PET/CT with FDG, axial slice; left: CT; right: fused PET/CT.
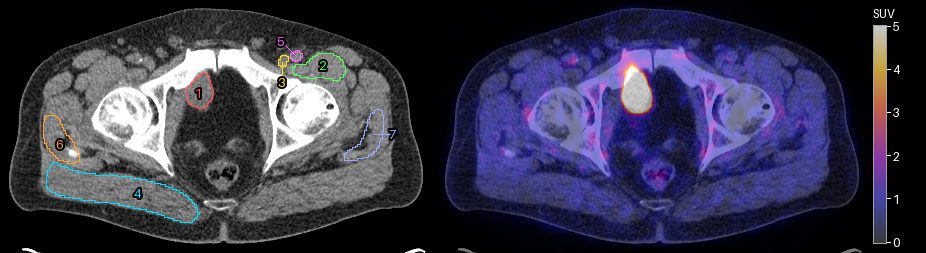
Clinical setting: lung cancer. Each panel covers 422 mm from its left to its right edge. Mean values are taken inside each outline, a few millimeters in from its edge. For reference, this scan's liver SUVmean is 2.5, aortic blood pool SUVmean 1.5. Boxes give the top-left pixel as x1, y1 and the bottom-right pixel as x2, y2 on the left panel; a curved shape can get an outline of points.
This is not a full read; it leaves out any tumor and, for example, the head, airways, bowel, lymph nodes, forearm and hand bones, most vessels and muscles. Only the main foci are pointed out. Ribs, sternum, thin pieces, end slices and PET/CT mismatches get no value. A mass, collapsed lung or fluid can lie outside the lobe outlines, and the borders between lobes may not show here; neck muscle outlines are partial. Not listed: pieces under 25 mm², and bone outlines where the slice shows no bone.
The slice passes through the pelvis.
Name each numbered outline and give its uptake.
1: urinary bladder, peak over SUV 5, where the scale ends
2: left iliopsoas, SUVmean about 0.9
3: left femoral vein
4: right gluteus maximus, SUVmean about 0.7
5: left femoral artery
6: right gluteus medius, SUVmean about 1.1
7: left gluteus medius
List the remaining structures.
Right femoral artery: x1=129 y1=53 x2=142 y2=63
Right femoral vein: x1=143 y1=56 x2=154 y2=68
Left gluteus maximus: x1=240 y1=158 x2=388 y2=220; SUVmean about 0.7
Left gluteus minimus: x1=334 y1=95 x2=363 y2=143; SUVmean about 1.0
Right gluteus minimus: x1=72 y1=129 x2=91 y2=145
Right iliopsoas: x1=89 y1=58 x2=128 y2=80; SUVmean about 0.9
Left hip bone: outline 243,47 258,66 299,81 292,91 289,89 279,96 276,111 284,122 313,138 275,158 266,169 264,164 273,137 269,98 262,88 253,86 239,72 228,66 218,66 221,50; SUVmean about 1.2
Right hip bone: outline 187,50 211,50 214,53 214,63 211,68 198,72 188,85 173,89 166,98 165,126 163,127 163,148 169,161 168,171 166,171 154,158 129,148 126,142 133,135 151,126 158,117 157,104 149,95 141,94 138,90 140,92 140,87 146,82 159,78 179,66 186,58; SUVmean about 1.3
Coccyx or lowest sacrum: x1=210 y1=199 x2=231 y2=209
Left femur: x1=283 y1=83 x2=339 y2=136; SUVmean about 0.6
Right femur: x1=92 y1=87 x2=151 y2=141 and x1=69 y1=149 x2=77 y2=156; SUVmean about 0.6